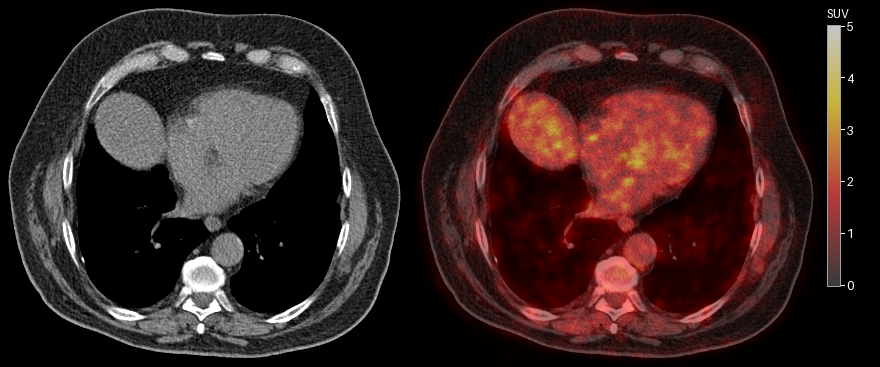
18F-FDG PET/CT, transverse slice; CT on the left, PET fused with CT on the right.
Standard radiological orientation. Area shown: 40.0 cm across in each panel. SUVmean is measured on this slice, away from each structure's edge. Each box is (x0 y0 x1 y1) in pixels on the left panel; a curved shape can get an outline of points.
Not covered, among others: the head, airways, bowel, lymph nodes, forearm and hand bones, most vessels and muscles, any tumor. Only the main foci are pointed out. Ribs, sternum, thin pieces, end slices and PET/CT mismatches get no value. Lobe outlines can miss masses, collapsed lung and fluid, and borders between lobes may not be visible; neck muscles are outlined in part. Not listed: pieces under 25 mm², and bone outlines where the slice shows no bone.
Level of the lung bases and upper abdomen.
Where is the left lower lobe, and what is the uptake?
At (228 196 339 312); SUVmean 0.6, well below the liver.
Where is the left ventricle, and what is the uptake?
At (217 108 290 184); SUVmean 1.9, similar to the liver.
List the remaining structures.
Right ribs: (86 86 104 108) and (63 154 71 188) and (63 222 78 265) and (180 289 186 301) and (109 308 144 319)
Right deep back muscles: (145 313 195 333); SUVmean 1.4
Left deep back muscles: (208 314 258 333); SUVmean 0.9
Myocardium: outline 269,99 285,100 296,109 299,138 281,175 265,187 253,190 248,185 276,164 288,142 291,117 285,109 273,107 259,113 238,141 222,148 216,155 216,146 245,111; SUVmean 1.5, below the liver
Right atrium: (163 119 210 187); SUVmean 1.6, below the liver
Vertebrae (parts of three levels): (185 257 222 272) and (185 276 222 293) and (183 303 219 319) and (197 323 202 332)
Left atrium: (185 163 247 212); SUVmean 1.8, similar to the liver
Right ventricle: (186 86 268 148); SUVmean 1.6, below the liver
Liver: (94 92 164 168); SUVmean 2.1
Right lower lobe: (77 128 207 307); SUVmean 0.6, well below the liver
Left upper lobe: (265 89 339 205); SUVmean 0.4, well below the liver
Aorta: (211 233 244 265); SUVmean 1.6, below the liver
Sternum: (209 54 221 59)
Left ribs: (322 96 338 133) and (343 168 350 196) and (337 223 347 255) and (218 291 229 309) and outline 305,300 310,300 310,302 301,312 287,321 266,321 290,310